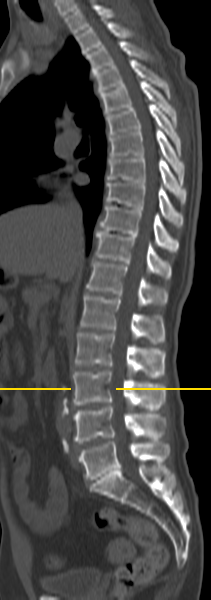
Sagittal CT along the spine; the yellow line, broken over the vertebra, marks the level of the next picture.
The line crosses the L3 vertebral body.
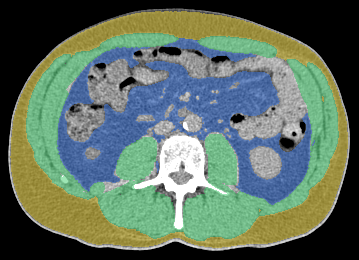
CT, axial slice, soft-tissue window, with three tissues tinted.
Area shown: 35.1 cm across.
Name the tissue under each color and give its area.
Blue: visceral fat, 147 cm²
Yellow: subcutaneous fat, 154 cm²
Green: skeletal muscle, 188 cm²